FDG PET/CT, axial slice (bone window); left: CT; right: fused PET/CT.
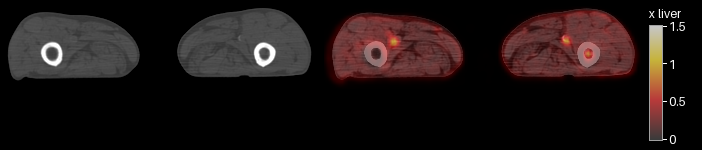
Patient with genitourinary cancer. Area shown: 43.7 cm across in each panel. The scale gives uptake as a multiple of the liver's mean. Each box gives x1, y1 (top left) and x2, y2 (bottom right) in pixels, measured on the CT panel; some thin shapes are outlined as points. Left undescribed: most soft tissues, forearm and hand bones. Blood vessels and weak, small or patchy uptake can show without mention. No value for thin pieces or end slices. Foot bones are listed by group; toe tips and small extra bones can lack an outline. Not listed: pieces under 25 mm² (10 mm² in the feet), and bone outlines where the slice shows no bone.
Thigh level.
| Structure | Location | Uptake |
|---|---|---|
| left femur | x1=253 y1=41 x2=275 y2=67 | mean uptake 0.2 times the liver's |
| right femur | x1=40 y1=41 x2=62 y2=66 | mean uptake 0.2 times the liver's |